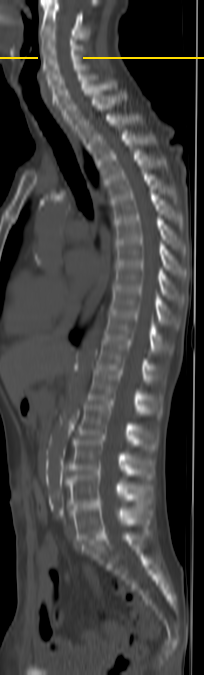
The yellow line on this side view shows where the following axial slice lies.
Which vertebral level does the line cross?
The line runs through the body of C4.
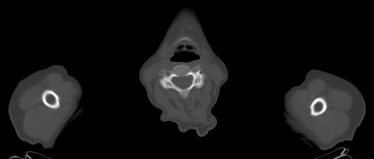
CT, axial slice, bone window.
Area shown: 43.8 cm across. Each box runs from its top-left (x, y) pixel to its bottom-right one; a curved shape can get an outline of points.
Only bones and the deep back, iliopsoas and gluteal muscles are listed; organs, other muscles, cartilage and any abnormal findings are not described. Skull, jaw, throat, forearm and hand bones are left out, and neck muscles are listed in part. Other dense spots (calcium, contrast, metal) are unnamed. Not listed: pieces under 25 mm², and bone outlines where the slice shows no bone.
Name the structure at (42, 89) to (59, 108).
Right humerus.
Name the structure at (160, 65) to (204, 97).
C4 vertebra.
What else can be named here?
Left humerus: (310, 97) to (326, 116)